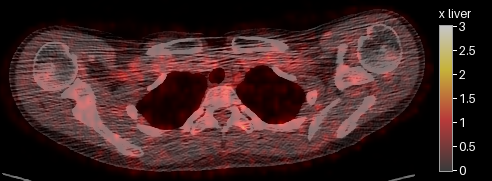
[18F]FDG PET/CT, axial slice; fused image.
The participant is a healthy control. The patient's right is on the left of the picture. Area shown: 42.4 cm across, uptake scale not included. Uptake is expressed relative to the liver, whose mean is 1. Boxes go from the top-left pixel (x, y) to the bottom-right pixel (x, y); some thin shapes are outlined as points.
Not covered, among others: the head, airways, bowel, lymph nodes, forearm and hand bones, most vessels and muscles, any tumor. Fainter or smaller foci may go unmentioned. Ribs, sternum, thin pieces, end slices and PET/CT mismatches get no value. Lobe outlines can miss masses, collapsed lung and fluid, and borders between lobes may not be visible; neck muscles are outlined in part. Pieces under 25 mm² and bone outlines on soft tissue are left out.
Level of the thoracic inlet.
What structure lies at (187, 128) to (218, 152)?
Right deep back muscles, mean uptake 0.4 times the liver's.
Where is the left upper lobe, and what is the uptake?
At (238, 67) to (300, 122); mean uptake 0.3 times the liver's.
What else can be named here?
Left humerus: (357, 24) to (401, 74); mean uptake 0.2 times the liver's
Right scapula: outline (76, 77) (94, 88) (95, 106) (103, 123) (137, 146) (138, 152) (122, 152) (72, 114) (75, 102) (62, 97) (61, 93); mean uptake 0.5 times the liver's
Right ribs: (148, 73) to (166, 89) and (181, 104) to (204, 131) and (127, 105) to (136, 118) and (139, 125) to (161, 135)
Right clavicle: (146, 39) to (200, 55); mean uptake 0.2 times the liver's
Left clavicle: (232, 37) to (287, 53); mean uptake 0.3 times the liver's
Left scapula: (335, 45) to (374, 90) and outline (364, 96) (374, 96) (373, 104) (346, 134) (337, 136) (339, 125) (356, 109) and (309, 112) to (323, 137); mean uptake 0.5 times the liver's
Right upper lobe: (139, 73) to (204, 126); mean uptake 0.2 times the liver's
Right humerus: (33, 41) to (78, 91); mean uptake 0.3 times the liver's
Left deep back muscles: (227, 128) to (256, 149); mean uptake 0.3 times the liver's
Vertebrae (parts of two levels): (204, 85) to (240, 106) and (227, 107) to (252, 132) and (191, 108) to (216, 134); mean uptake 0.8 times the liver's
Left ribs: (273, 67) to (295, 80) and (307, 91) to (315, 104) and outline (239, 103) (267, 124) (286, 124) (294, 119) (304, 118) (297, 126) (284, 131) (256, 128) (251, 118) (242, 112)